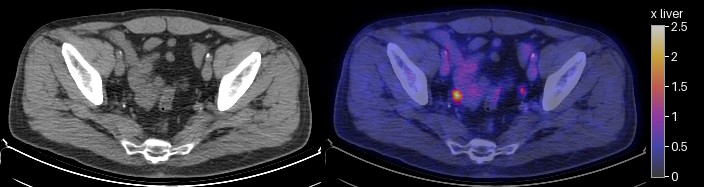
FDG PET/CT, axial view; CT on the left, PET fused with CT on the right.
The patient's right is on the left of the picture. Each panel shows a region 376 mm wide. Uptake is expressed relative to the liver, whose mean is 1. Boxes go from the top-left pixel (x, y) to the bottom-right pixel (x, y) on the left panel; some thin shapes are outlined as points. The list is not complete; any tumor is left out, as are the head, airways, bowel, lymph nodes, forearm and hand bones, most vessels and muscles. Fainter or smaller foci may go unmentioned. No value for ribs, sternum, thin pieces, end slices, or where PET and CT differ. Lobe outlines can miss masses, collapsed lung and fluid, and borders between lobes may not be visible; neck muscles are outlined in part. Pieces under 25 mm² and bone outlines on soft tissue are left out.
The slice passes through the pelvis.
On this slice:
- Left iliac artery: (206, 55) to (211, 62)
- Right external iliac artery: (116, 51) to (122, 58)
- Left external iliac vein: (201, 63) to (211, 79)
- Right iliac vein: (115, 60) to (123, 75)
- Left gluteus maximus: (189, 119) to (293, 162); mean uptake 0.2 times the liver's
- Right gluteus maximus: outline (28, 100) (114, 139) (121, 147) (124, 158) (114, 160) (40, 132) (32, 125) (28, 116); mean uptake 0.3 times the liver's
- Left gluteus medius: (229, 62) to (295, 125); mean uptake 0.3 times the liver's
- Right gluteus medius: (26, 50) to (63, 109); mean uptake 0.4 times the liver's
- Left gluteus minimus: outline (274, 58) (281, 63) (263, 90) (244, 105) (238, 105) (266, 61); mean uptake 0.3 times the liver's
- Right gluteus minimus: outline (47, 45) (58, 52) (84, 100) (72, 97) (65, 91) (47, 56); mean uptake 0.4 times the liver's
- Left iliopsoas: (213, 38) to (265, 75); mean uptake 0.3 times the liver's
- Right iliopsoas: (58, 32) to (113, 74); mean uptake 0.4 times the liver's
- Left ilium: (218, 52) to (260, 110); mean uptake 0.4 times the liver's
- Right ilium: (62, 43) to (102, 104); mean uptake 0.5 times the liver's
- Sacrum: (122, 139) to (193, 162); mean uptake 0.3 times the liver's
There is also increased uptake at (129, 92) to (134, 97) (peak above 2.5 times the liver's mean, the top of the scale).